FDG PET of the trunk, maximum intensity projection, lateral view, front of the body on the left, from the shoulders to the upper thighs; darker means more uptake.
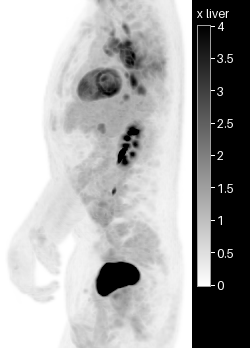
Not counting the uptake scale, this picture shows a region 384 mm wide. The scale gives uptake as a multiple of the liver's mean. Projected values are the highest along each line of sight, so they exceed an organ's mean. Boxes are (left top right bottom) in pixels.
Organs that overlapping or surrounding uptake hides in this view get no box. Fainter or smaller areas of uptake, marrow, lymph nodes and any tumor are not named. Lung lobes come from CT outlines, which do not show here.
The heart is at (69 53 138 109), peak over 4 x liver, where the scale ends. Urinary bladder (92 260 140 298): peak over 4 x liver, where the scale ends. The kidney region is at (113 117 146 176), peak over 4 x liver, where the scale ends.
Increased uptake at the level of the chest covers (102 27 164 96) (peak over 4 x liver, where the scale ends). Focal uptake at the level of the lower chest or upper abdomen, at (123 94 129 101): peak uptake 2.6 times the liver's mean. There is a focus of increased uptake at the level of the lower chest or upper abdomen (peak uptake 2.3 times the liver's mean), at (98 123 104 132).